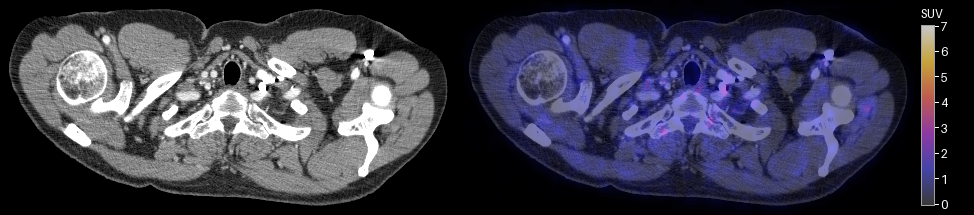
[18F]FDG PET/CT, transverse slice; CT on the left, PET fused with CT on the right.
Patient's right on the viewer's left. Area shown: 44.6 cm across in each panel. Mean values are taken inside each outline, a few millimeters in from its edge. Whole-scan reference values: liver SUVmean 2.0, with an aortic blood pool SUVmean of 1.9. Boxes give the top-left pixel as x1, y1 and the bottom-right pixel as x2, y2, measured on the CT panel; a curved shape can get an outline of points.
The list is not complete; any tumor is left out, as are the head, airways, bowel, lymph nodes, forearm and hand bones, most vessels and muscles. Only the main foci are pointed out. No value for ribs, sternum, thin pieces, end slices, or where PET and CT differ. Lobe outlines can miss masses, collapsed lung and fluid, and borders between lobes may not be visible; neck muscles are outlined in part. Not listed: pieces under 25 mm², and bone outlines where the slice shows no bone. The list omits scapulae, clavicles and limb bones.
Level of the thoracic inlet.
Structures:
Left deep back muscles: x1=235 y1=135 x2=268 y2=162; SUVmean 0.9
Right deep back muscles: x1=189 y1=134 x2=222 y2=161; SUVmean 1.1
Vertebrae (parts of two levels): x1=212 y1=92 x2=228 y2=108 and x1=234 y1=94 x2=247 y2=105 and x1=191 y1=111 x2=228 y2=137 and x1=232 y1=112 x2=267 y2=137; SUVmean 1.5
Right ribs: outline 207,105 210,106 209,113 188,131 174,136 164,133 169,126 176,125 and x1=163 y1=106 x2=176 y2=119
Left ribs: x1=291 y1=100 x2=307 y2=113 and outline 250,105 280,125 310,130 299,139 286,139 270,132 251,115